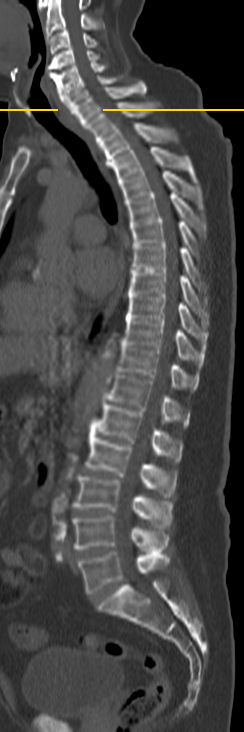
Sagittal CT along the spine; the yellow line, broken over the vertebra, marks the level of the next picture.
The line runs through the body of C7.
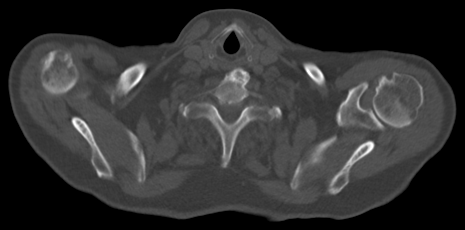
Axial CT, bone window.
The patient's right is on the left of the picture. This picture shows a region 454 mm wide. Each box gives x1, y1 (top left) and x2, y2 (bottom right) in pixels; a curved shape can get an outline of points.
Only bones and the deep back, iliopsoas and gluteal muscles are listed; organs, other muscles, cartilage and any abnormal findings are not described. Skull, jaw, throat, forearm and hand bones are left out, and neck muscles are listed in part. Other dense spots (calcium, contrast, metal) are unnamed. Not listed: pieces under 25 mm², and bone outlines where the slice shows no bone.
On this slice:
Part of C6: x1=232 y1=68 x2=246 y2=75
C7: x1=207 y1=73 x2=261 y2=103
Part of T1: outline 190,102 214,105 227,124 237,121 242,110 250,105 269,107 274,117 269,121 260,118 248,121 235,136 231,157 226,166 222,166 224,147 218,128 203,115 185,117 185,105
Left rib 1: x1=268 y1=107 x2=280 y2=117
Right rib 1: x1=180 y1=104 x2=190 y2=113
Left clavicle: x1=304 y1=62 x2=324 y2=86
Right clavicle: x1=113 y1=62 x2=146 y2=96
Left humerus: x1=372 y1=73 x2=422 y2=128
Right humerus: x1=40 y1=50 x2=79 y2=97
Left scapula: x1=337 y1=82 x2=384 y2=129 and outline 363,140 372,141 373,149 351,167 347,182 337,192 329,192 327,185 331,176 and x1=314 y1=139 x2=335 y2=161 and x1=292 y1=167 x2=299 y2=189
Right scapula: outline 72,117 83,119 90,127 112,169 111,177 97,173 90,145 72,124 and x1=93 y1=82 x2=117 y2=102 and x1=135 y1=155 x2=145 y2=182 and x1=74 y1=90 x2=91 y2=102 and x1=132 y1=137 x2=136 y2=150
Left paraspinal muscles (part): x1=236 y1=124 x2=267 y2=163
Right paraspinal muscles (part): x1=187 y1=122 x2=218 y2=160